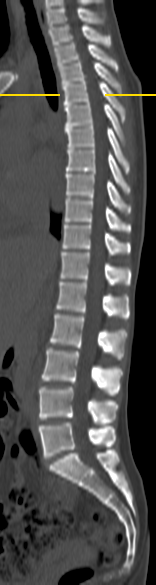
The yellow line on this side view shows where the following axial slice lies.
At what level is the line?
The slice is at T5.
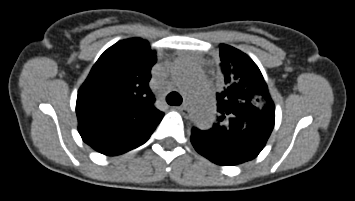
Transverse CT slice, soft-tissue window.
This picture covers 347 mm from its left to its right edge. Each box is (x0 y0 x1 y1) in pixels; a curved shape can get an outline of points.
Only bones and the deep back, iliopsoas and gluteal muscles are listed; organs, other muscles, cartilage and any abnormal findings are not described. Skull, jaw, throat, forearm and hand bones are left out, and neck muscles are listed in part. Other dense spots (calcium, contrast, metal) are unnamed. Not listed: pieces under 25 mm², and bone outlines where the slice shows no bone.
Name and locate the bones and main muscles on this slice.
T5 vertebra at (154 113 183 142) and (152 146 183 162). Left 2nd rib at (251 54 267 80). Left 3rd rib: (276 106 279 130). Left 4th rib: (257 146 269 162). The left 5th rib is at (222 166 238 174). Right 2nd rib at (94 38 118 62). Right 3rd rib at (71 91 76 110). Right 4th rib: (72 131 81 146). Right 5th rib: (91 154 107 163). The right 6th rib is at (135 137 153 150). Sternum at (155 36 208 50). The left scapula is at (272 116 311 171). Right scapula: outline 43,103 52,107 63,143 77,161 77,164 74,163 62,146 53,118 40,109 40,105. The left deep back muscles are at (173 157 204 179). Right deep back muscles: (131 152 164 176).